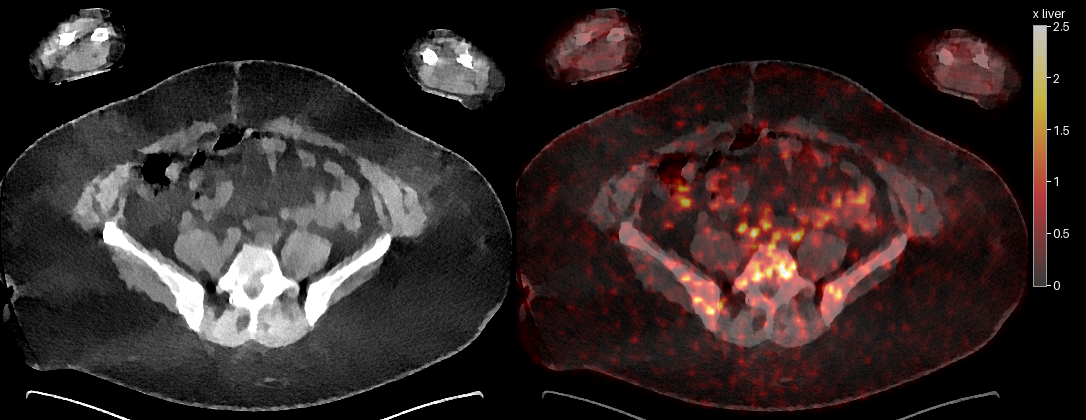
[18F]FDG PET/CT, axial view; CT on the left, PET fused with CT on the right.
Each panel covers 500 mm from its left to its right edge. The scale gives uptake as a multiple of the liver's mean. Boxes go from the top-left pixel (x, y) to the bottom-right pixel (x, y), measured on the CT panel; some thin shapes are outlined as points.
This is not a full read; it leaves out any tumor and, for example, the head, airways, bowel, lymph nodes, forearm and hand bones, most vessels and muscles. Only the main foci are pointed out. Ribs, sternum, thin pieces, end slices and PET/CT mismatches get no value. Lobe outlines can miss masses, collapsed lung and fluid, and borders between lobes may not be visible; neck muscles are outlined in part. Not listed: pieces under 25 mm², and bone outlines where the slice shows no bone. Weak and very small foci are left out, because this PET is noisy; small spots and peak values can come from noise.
The slice passes through the pelvis.
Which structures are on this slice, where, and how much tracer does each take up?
| Structure | Location | Uptake |
|---|---|---|
| left iliac artery | (268, 232) to (279, 242) | - |
| right iliac artery | (228, 227) to (240, 242) | - |
| left iliac vein | (255, 235) to (271, 248) | - |
| right iliac vein | (221, 238) to (234, 255) | - |
| left paraspinal muscles | (260, 307) to (303, 343) | about 0.3 x liver |
| right paraspinal muscles | (203, 303) to (248, 343) | about 0.2 x liver |
| left gluteus medius | outline (371, 267) (377, 267) (371, 279) (350, 294) (334, 299) (335, 292) (343, 284) | - |
| right gluteus medius | outline (114, 250) (148, 267) (170, 290) (173, 305) (166, 305) (127, 282) (112, 262) (111, 252) | about 0.2 x liver |
| left psoas muscle | (281, 233) to (327, 274) | about 0.3 x liver |
| right psoas muscle | (175, 230) to (227, 271) | about 0.3 x liver |
| right iliacus muscle | (147, 250) to (179, 269) | - |
| left iliac bone | outline (390, 232) (389, 248) (339, 284) (327, 298) (323, 313) (310, 327) (304, 311) (305, 289) (357, 260) | about 0.8 x liver |
| right iliac bone | outline (106, 220) (111, 220) (123, 238) (138, 251) (166, 266) (173, 274) (198, 283) (203, 292) (203, 316) (197, 331) (190, 330) (179, 313) (175, 295) (152, 268) (122, 248) (103, 241) (101, 231) | about 0.8 x liver |
| vertebra | (218, 248) to (297, 331) | about 1.2 x liver |